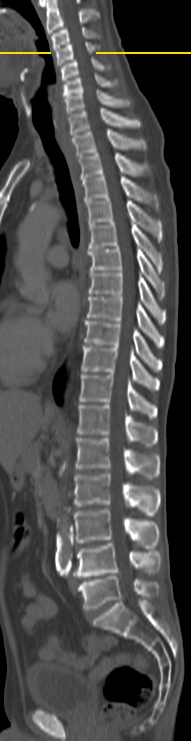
Sagittal CT along the spine; the yellow line, broken over the vertebra, marks the level of the next picture.
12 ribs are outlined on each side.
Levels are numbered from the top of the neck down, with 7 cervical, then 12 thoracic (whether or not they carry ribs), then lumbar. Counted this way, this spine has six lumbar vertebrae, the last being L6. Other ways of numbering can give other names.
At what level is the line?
The line runs through the body of C4.
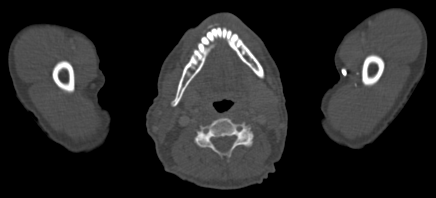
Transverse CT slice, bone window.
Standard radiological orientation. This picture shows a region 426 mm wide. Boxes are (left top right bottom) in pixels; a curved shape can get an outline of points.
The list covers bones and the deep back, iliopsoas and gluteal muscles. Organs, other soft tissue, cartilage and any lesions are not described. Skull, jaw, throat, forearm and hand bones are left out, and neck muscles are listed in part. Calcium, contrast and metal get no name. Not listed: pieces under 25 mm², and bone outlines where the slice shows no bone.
The C4 vertebra is at (194 119 253 158). The left humerus is at (361 53 384 87). Right humerus at (52 60 74 93).